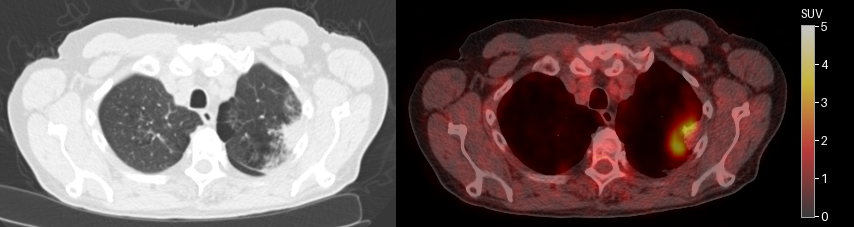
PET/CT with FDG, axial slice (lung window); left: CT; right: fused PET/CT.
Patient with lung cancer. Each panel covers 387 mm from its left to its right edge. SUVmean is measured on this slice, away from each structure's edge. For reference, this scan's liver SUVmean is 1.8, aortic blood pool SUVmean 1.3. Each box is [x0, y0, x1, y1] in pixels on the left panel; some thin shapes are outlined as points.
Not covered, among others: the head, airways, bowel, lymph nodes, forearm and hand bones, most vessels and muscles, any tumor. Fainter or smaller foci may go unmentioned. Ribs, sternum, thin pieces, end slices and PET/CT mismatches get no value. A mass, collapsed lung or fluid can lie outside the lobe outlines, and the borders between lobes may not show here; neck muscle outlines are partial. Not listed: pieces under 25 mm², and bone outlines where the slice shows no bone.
Chest.
Anatomy and uptake:
- Left upper lobe: [215, 64, 300, 175]; SUVmean 0.4, well below the liver
- Right upper lobe: [98, 74, 202, 174]; SUVmean 0.4, well below the liver
- Left deep back muscles: [205, 181, 236, 201]; SUVmean 1.0
- Right deep back muscles: [165, 178, 196, 200]; SUVmean 0.9
- Left clavicle: [205, 58, 224, 75]
- Right clavicle: [168, 56, 190, 74]; SUVmean 1.4
- Left scapula: outline 344,103 348,104 349,112 339,121 338,137 324,163 325,169 334,177 332,182 321,185 311,174 293,194 293,183 310,165 316,164 330,146 335,135 332,110; SUVmean 1.0
- Right scapula: outline 49,123 66,127 65,151 82,171 105,182 112,191 110,200 101,183 91,177 83,179 78,195 67,191 67,186 75,179 75,172 62,152 59,137 49,133; SUVmean 0.7
- Sternum: [176, 43, 223, 61]
- Vertebrae (parts of two levels): [198, 129, 220, 143] and [184, 135, 225, 191]; SUVmean 1.5
- Right ribs: [132, 58, 158, 75] and [94, 81, 111, 100] and [86, 110, 94, 124] and [94, 131, 107, 150] and [128, 175, 162, 183]
- Left ribs: [236, 48, 253, 70] and [283, 71, 298, 86] and [303, 102, 311, 118] and [294, 136, 305, 158] and [221, 153, 225, 165]
Focal uptake in the left lung field, in or next to the left upper lobe, at [270, 119, 295, 154]: peak SUV 3.9 in this picture.